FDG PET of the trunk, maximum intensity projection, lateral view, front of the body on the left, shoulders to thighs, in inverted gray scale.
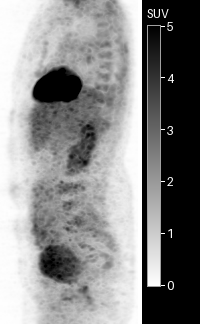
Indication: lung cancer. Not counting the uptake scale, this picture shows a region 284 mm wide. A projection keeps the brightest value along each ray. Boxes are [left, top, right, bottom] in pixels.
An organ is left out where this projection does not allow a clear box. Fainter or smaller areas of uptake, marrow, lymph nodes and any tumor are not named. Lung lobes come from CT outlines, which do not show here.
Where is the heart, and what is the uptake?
At [31, 65, 88, 106]; peak above SUV 5, the top of the scale.
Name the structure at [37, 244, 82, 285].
Urinary bladder, peak above SUV 5, the top of the scale.
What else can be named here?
Kidney region: [56, 121, 101, 174]; peak SUV 4.9 in this picture